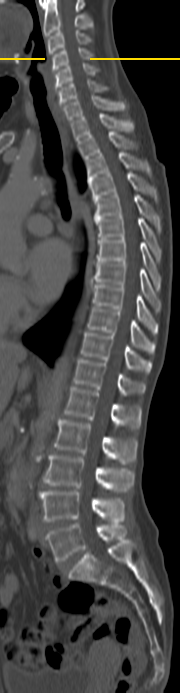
The yellow line on this side view shows where the following axial slice lies.
The line runs through the body of C4.
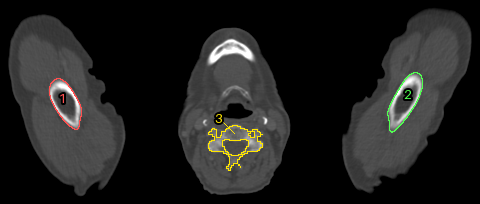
Transverse CT slice, bone window.
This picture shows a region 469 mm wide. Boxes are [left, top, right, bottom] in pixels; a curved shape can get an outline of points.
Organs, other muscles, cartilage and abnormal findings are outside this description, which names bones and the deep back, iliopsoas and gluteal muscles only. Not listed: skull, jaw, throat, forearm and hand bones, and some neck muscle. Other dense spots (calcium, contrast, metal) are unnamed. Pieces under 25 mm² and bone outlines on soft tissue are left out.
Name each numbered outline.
1: right humerus
2: left humerus
3: C4